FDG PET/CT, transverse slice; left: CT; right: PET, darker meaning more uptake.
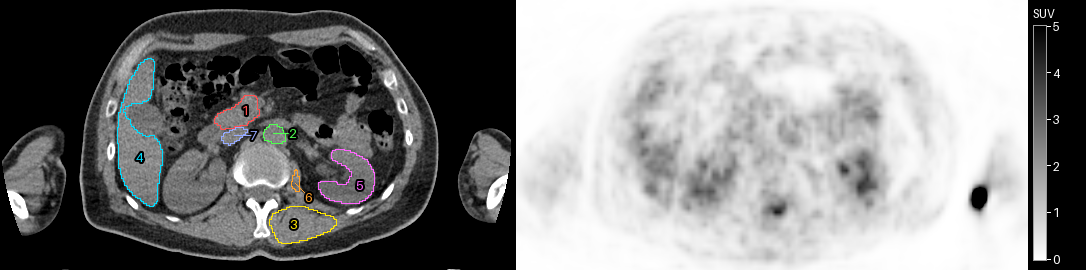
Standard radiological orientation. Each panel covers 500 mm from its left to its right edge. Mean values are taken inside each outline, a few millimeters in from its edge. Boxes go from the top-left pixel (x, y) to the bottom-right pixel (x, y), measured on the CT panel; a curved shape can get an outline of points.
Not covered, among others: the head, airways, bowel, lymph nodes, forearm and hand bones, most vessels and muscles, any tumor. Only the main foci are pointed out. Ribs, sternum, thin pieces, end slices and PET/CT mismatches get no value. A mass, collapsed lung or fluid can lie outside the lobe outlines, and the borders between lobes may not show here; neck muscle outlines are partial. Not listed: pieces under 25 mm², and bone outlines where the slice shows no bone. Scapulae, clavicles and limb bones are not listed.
Abdomen.
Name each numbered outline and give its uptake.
1: pancreas, SUVmean 1.4, below the liver
2: aorta, SUVmean 1.8, similar to the liver
3: left deep back muscles, SUVmean 0.9
4: liver, SUVmean 2.0
5: left kidney, SUVmean 2.1, similar to the liver
6: left psoas
7: inferior vena cava, SUVmean 1.5, below the liver
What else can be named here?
Gallbladder: (124, 102) to (163, 135); SUVmean 0.8, below the liver
Right kidney: (163, 150) to (225, 212); SUVmean 2.2, similar to the liver
Right deep back muscles: (188, 209) to (254, 243); SUVmean 0.8
Right psoas: (226, 176) to (234, 192)
Vertebra: (234, 167) to (248, 185) and (255, 181) to (270, 185) and (246, 199) to (277, 237)
Right ribs: (106, 99) to (116, 115) and (107, 142) to (114, 158) and (126, 196) to (136, 208) and (166, 216) to (177, 220)
Left ribs: (385, 76) to (396, 88) and (397, 99) to (407, 112) and (406, 130) to (411, 143) and (383, 184) to (393, 198) and (348, 207) to (362, 212)
Focal uptake at the level of the abdomen, 20 cm left of the midline, at (455, 187) to (470, 209): peak above SUV 5, the top of the scale.